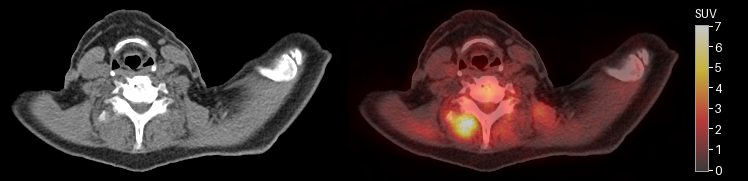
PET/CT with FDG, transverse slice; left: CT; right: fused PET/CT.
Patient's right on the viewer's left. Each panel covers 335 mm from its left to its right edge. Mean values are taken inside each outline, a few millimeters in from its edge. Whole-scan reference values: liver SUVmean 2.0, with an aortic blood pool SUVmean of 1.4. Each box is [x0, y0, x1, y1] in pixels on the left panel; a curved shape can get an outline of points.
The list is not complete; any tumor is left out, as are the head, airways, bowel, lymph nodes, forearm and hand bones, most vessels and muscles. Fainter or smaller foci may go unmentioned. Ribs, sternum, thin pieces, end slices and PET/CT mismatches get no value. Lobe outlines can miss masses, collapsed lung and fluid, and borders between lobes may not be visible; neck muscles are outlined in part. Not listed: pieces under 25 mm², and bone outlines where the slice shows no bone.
Lower neck.
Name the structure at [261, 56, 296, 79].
Left clavicle.
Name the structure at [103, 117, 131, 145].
Right deep back muscles (part), no mean, as the focus overlaps it.
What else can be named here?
Left deep back muscles (part): [146, 117, 174, 145]; SUVmean about 1.8 outside the foci
Vertebrae (parts of three levels): [112, 77, 167, 99] and outline 115,96 127,102 137,114 147,113 152,103 158,100 171,99 164,112 155,113 142,125 141,147 137,149 137,134 131,117 118,112 110,101 106,101 and [100, 113, 105, 119]; SUVmean about 3.2
Left scapula: [292, 50, 301, 63]
Focal uptake at the edge of the right deep back muscles, at [98, 109, 136, 138]: peak over SUV 7, where the scale ends. A focus of increased uptake lies in the lower neck, far left of the midline, at [187, 106, 198, 117]; peak SUV 3.3 in this picture. There is a focus of increased uptake in the lower neck, left of the midline, next to the spine (peak SUV 3.1 in this picture), at [160, 93, 167, 99]. There is a focus of increased uptake at the edge of the left deep back muscles (peak SUV 3.1 in this picture), at [158, 113, 163, 121]. Focal uptake in the left deep back muscles, at [148, 126, 157, 134]: peak SUV 2.8 in this picture. At the edge of a vertebra, degenerative change or muscle can take up FDG; infection, inflammation or a tumor can look the same.